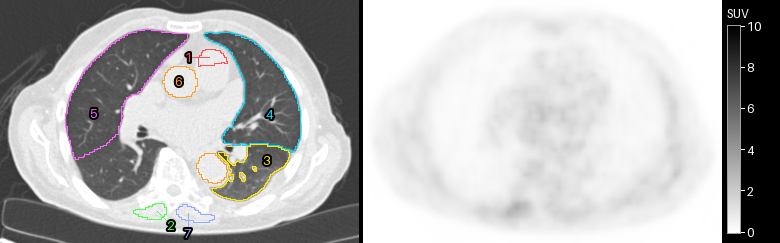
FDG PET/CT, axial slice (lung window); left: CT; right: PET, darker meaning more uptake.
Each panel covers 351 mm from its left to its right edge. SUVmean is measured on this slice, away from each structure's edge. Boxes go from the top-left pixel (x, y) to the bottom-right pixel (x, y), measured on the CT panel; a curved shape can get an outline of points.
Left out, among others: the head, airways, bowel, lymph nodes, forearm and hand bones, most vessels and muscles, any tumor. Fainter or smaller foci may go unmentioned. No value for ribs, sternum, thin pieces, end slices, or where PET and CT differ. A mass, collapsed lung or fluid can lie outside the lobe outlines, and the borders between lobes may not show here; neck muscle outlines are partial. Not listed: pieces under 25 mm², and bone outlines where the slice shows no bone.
Chest.
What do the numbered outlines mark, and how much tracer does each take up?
1: top of the right ventricular outflow tract or start of the pulmonary artery
2: right paraspinal muscles, no mean, as the focus overlaps it
3: lower lobe of the left lung, mean SUV 0.5
4: upper lobe of the left lung, mean SUV 0.3
5: upper lobe of the right lung, mean SUV 0.3
6: aorta, mean SUV 1.1
7: left paraspinal muscles, mean SUV 1.4
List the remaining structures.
Lower lobe of the right lung: (75, 135) to (166, 200); mean SUV 0.4
Left atrium: (162, 110) to (212, 140); mean SUV 1.2
Pulmonary artery: (198, 63) to (227, 89) and (130, 117) to (140, 125) and (238, 149) to (244, 156); mean SUV 1.1
Left scapula: outline (324, 146) (327, 148) (324, 159) (312, 168) (307, 179) (300, 186) (281, 198) (286, 191) (306, 177) (312, 157)
Right scapula: outline (33, 122) (48, 142) (49, 163) (53, 170) (64, 179) (66, 185) (53, 174) (47, 163) (45, 148) (32, 136) (30, 128)
Sternum: (166, 21) to (202, 31)
Vertebrae (parts of two levels): outline (166, 147) (186, 164) (189, 189) (206, 203) (206, 211) (186, 200) (168, 202) (159, 199) (143, 208) (139, 206) (142, 197) (158, 188) (159, 157) and (167, 203) to (177, 211); mean SUV 1.5
Right ribs: (65, 70) to (80, 93) and (58, 103) to (64, 122) and (60, 133) to (69, 162) and (147, 178) to (154, 191) and outline (75, 180) (81, 181) (107, 206) (91, 205) (82, 196) (75, 185)
Left ribs: (285, 69) to (301, 94) and (302, 110) to (308, 139) and (284, 155) to (300, 180) and (192, 181) to (201, 194) and (235, 195) to (272, 214) and (202, 196) to (211, 204)
A focus of increased uptake lies in the right paraspinal muscles, at (144, 203) to (162, 214); SUV up to 3.2 here.